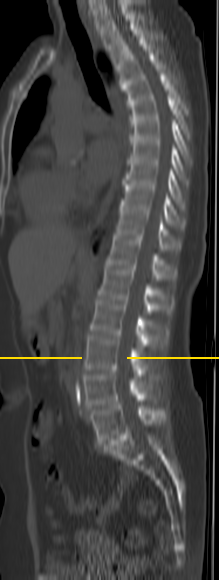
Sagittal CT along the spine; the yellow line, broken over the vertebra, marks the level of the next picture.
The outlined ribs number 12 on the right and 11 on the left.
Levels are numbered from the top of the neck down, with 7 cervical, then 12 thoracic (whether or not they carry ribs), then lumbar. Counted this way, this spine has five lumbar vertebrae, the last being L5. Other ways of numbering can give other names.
Level: L3.
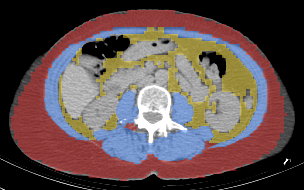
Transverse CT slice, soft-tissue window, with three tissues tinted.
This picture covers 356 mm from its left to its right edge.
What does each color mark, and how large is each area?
Yellow: visceral fat, 76 cm²
Red: subcutaneous fat, 179 cm²
Blue: skeletal muscle, 101 cm²